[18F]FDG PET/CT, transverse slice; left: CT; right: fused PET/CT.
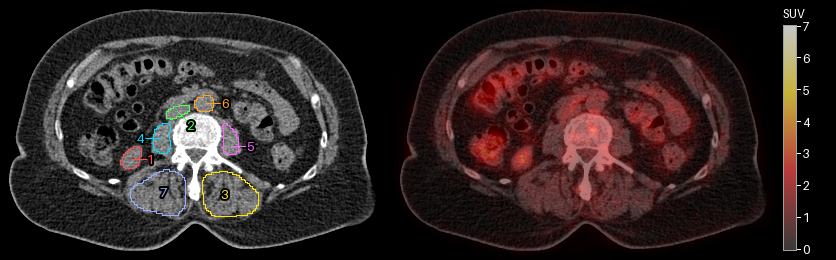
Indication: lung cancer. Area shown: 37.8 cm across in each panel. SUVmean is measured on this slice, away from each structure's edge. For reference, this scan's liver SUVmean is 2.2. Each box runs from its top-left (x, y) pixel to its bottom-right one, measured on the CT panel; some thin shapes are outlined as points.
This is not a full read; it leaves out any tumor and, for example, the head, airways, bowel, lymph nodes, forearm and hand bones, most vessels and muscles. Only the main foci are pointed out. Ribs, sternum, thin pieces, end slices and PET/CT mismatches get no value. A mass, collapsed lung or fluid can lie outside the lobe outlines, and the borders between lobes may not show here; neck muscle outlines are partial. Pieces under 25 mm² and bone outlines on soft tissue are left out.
Abdominal level.
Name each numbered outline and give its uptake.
1: right kidney, mean SUV 2.7, above the liver
2: IVC
3: left paraspinal muscles, mean SUV 0.8
4: right psoas muscle, mean SUV 0.8
5: left psoas muscle, mean SUV 0.9
6: aorta, mean SUV 1.4, below the liver
7: right paraspinal muscles, mean SUV 0.8
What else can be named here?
Vertebrae (parts of two levels): outline (191, 114) (209, 115) (215, 120) (219, 126) (216, 151) (241, 169) (236, 170) (224, 162) (200, 162) (196, 171) (198, 199) (191, 198) (193, 165) (189, 161) (171, 161) (177, 147) (173, 139) (174, 128) and (205, 165) to (212, 170); mean SUV 1.7
Right ribs: (56, 120) to (61, 138) and (73, 166) to (87, 178) and (109, 179) to (118, 182)
Left ribs: (313, 95) to (319, 105) and (320, 131) to (326, 145) and (303, 165) to (315, 178)